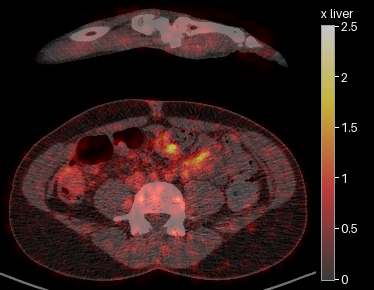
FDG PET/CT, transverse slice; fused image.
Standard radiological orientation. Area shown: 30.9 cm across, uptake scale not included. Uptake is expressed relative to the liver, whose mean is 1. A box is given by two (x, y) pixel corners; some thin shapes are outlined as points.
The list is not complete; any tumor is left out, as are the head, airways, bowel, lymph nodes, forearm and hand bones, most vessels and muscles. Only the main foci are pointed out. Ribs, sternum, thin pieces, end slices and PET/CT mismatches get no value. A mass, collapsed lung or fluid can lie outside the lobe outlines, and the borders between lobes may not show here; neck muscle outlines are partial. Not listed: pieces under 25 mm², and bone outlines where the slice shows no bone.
Abdominal level.
Anatomy and uptake:
- Left common iliac artery: (166, 173)-(174, 180)
- Right common iliac artery: (148, 172)-(156, 178)
- Right common iliac vein: (128, 175)-(140, 186)
- Left paraspinal muscles: (161, 229)-(219, 266); about 0.2 x liver
- Right paraspinal muscles: (94, 229)-(151, 264); about 0.3 x liver
- Left psoas muscle: (184, 181)-(220, 212); about 0.2 x liver
- Right psoas muscle: (94, 179)-(133, 215); about 0.2 x liver
- Vertebrae (parts of two levels): (114, 182)-(185, 235) and (140, 227)-(147, 232) and (168, 227)-(174, 234); about 0.6 x liver